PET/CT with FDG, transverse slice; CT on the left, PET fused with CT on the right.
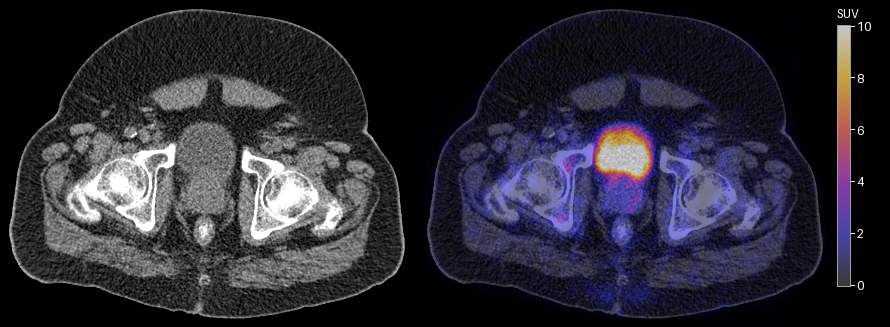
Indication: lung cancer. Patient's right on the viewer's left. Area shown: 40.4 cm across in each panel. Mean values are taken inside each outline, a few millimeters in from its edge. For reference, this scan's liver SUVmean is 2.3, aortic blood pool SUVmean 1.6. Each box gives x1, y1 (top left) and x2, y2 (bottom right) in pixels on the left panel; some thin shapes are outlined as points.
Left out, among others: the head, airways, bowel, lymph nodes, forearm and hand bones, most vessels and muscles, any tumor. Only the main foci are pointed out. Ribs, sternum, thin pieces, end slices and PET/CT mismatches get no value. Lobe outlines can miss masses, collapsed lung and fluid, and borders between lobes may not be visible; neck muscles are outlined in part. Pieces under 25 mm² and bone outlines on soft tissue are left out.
The slice passes through the pelvis.
[{"structure": "urinary bladder", "location": "x1=178 y1=124 x2=234 y2=181", "uptake": "peak above SUV 10, the top of the scale"}, {"structure": "left femoral artery", "location": "x1=284 y1=137 x2=296 y2=148"}, {"structure": "right femoral artery", "location": "x1=124 y1=126 x2=136 y2=138"}, {"structure": "left femoral vein", "location": "x1=264 y1=139 x2=283 y2=152"}, {"structure": "right femoral vein", "location": "x1=138 y1=129 x2=151 y2=142"}, {"structure": "left gluteus maximus", "location": "x1=229 y1=231 x2=363 y2=287", "uptake": "SUVmean 0.6"}, {"structure": "right gluteus maximus", "location": "x1=47 y1=217 x2=176 y2=276", "uptake": "SUVmean 0.6"}, {"structure": "right gluteus medius", "location": "x1=49 y1=185 x2=69 y2=212", "uptake": "SUVmean 1.1"}, {"structure": "left iliopsoas", "location": "x1=297 y1=148 x2=328 y2=178", "uptake": "SUVmean 1.0"}, {"structure": "right iliopsoas", "location": "x1=92 y1=134 x2=120 y2=158", "uptake": "SUVmean 0.8"}, {"structure": "left hip bone around the acetabulum", "location": "x1=241 y1=149 x2=296 y2=239", "uptake": "SUVmean 1.4"}, {"structure": "right hip bone around the acetabulum", "location": "outline 170,143 176,143 176,156 173,164 163,168 157,177 154,224 149,230 140,230 117,210 118,205 145,194 144,186 146,191 149,187 149,177 132,161 133,154 163,149", "uptake": "SUVmean 2.0"}, {"structure": "left femur", "location": "x1=266 y1=169 x2=342 y2=232", "uptake": "SUVmean 1.0"}, {"structure": "right femur", "location": "x1=68 y1=157 x2=145 y2=221", "uptake": "SUVmean 1.0"}]